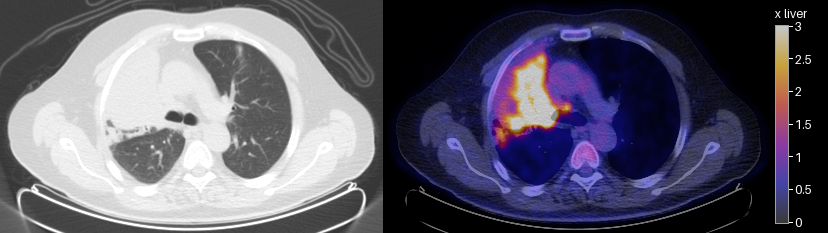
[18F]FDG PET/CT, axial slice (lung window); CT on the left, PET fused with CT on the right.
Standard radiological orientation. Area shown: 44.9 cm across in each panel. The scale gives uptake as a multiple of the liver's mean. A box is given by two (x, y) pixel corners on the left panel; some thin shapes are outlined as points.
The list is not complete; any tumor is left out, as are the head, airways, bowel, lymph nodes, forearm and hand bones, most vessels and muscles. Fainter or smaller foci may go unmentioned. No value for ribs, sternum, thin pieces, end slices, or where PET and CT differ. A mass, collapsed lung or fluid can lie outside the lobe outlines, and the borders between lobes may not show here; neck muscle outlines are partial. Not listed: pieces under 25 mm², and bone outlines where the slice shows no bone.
The slice passes through the chest.
[{"structure": "lower lobe of the left lung", "location": "(222, 118)-(291, 178)", "uptake": "about 0.2 x liver"}, {"structure": "lower lobe of the right lung", "location": "(109, 128)-(184, 183)", "uptake": "about 0.5 x liver"}, {"structure": "middle lobe of the right lung", "location": "(113, 93)-(128, 118)"}, {"structure": "upper lobe of the left lung", "location": "(192, 40)-(291, 127)", "uptake": "about 0.2 x liver"}, {"structure": "upper lobe of the right lung", "location": "(119, 127)-(157, 139) and (107, 120)-(113, 131)"}, {"structure": "aorta", "location": "(163, 61)-(193, 92) and (204, 123)-(230, 151)", "uptake": "about 0.8 x liver"}, {"structure": "pulmonary artery", "location": "(198, 86)-(222, 118)"}, {"structure": "left paraspinal muscles", "location": "(205, 182)-(231, 201)", "uptake": "about 0.4 x liver"}, {"structure": "right paraspinal muscles", "location": "(168, 183)-(197, 203)", "uptake": "about 0.4 x liver"}, {"structure": "left scapula", "location": "outline (323, 142) (329, 143) (331, 147) (319, 154) (303, 173) (272, 193) (266, 193) (270, 188) (285, 184) (303, 170) (314, 159) (319, 146)"}, {"structure": "right scapula", "location": "outline (63, 138) (67, 138) (72, 142) (81, 163) (87, 169) (107, 179) (114, 186) (121, 188) (122, 190) (116, 192) (107, 181) (85, 170) (80, 164) (75, 152) (71, 149) (66, 149) (61, 145) (60, 140)"}, {"structure": "sternum", "location": "(174, 29)-(203, 41)"}, {"structure": "vertebra", "location": "(184, 142)-(211, 168) and (184, 173)-(214, 190)", "uptake": "about 1.0 x liver"}, {"structure": "right ribs", "location": "outline (134, 46) (136, 48) (122, 61) (112, 78) (101, 112) (100, 103) (108, 78) (122, 55) and (108, 161)-(121, 180) and (136, 186)-(156, 195)"}, {"structure": "left ribs", "location": "(235, 34)-(265, 51) and (288, 127)-(298, 156) and (243, 174)-(272, 187)"}]
An area of increased uptake lies in the chest, right of the midline, next to the lower lobe of the right lung, covering (108, 52)-(184, 146); peak above the display maximum of 3 x liver.